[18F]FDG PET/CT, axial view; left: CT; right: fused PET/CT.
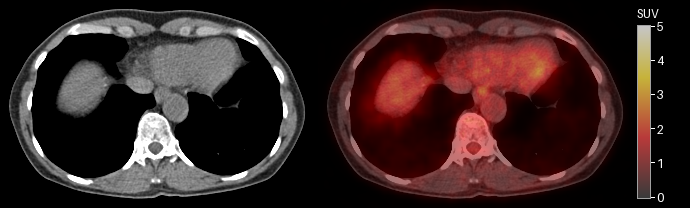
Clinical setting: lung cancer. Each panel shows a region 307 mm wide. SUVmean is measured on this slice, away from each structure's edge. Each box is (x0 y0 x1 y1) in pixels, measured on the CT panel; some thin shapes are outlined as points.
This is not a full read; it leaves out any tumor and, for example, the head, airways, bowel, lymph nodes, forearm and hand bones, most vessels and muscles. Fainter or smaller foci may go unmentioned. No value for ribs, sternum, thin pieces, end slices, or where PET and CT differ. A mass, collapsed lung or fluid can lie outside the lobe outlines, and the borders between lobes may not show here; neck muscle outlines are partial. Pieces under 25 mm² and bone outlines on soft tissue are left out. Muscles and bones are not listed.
Level of the lung bases and upper abdomen.
[{"structure": "liver", "location": "(57 60 109 114)", "uptake": "SUVmean 2.0"}, {"structure": "left lower lobe", "location": "(175 60 282 174)", "uptake": "SUVmean 0.4"}, {"structure": "right lower lobe", "location": "(32 47 154 176) and (104 60 114 69)", "uptake": "SUVmean 0.5"}, {"structure": "right middle lobe", "location": "(58 33 126 59)", "uptake": "SUVmean 0.5"}, {"structure": "left upper lobe", "location": "(238 40 265 60)"}, {"structure": "myocardium", "location": "(195 41 239 88)"}, {"structure": "left ventricle", "location": "(217 47 229 63)"}, {"structure": "right ventricle", "location": "(149 41 216 82)", "uptake": "SUVmean 1.7"}, {"structure": "aorta", "location": "(163 93 188 122)", "uptake": "SUVmean 1.3"}, {"structure": "inferior vena cava", "location": "(127 76 153 92)", "uptake": "SUVmean 1.3"}]